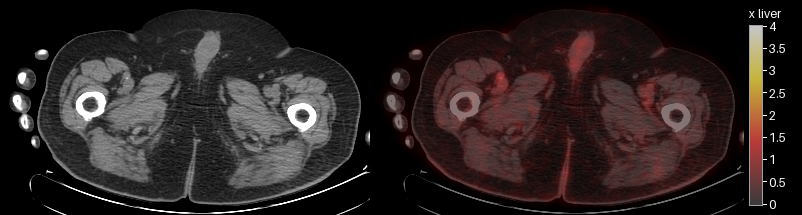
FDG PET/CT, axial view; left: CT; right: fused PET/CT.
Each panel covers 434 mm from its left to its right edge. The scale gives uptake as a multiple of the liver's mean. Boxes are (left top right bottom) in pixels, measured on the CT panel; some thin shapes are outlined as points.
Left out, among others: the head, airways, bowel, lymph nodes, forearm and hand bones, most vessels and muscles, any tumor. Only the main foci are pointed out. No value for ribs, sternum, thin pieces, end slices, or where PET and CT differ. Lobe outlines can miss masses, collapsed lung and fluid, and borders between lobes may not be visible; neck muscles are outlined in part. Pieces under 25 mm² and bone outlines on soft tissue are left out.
Upper thighs.
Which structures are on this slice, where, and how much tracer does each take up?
Left gluteus maximus (234 141 304 185): mean uptake 0.3 times the liver's. Right gluteus maximus, (87 131 146 179), mean uptake 0.3 times the liver's. Left femur (287 103 316 131): mean uptake 0.2 times the liver's. Right femur (76 91 105 119): mean uptake 0.4 times the liver's.